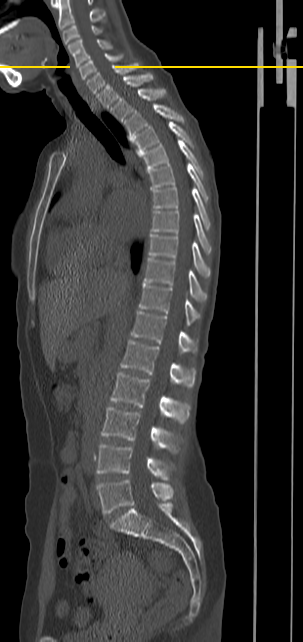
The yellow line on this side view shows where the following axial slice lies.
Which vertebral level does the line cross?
The line runs through the body of C6.
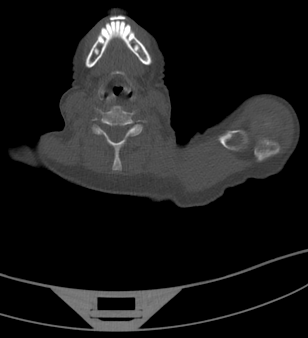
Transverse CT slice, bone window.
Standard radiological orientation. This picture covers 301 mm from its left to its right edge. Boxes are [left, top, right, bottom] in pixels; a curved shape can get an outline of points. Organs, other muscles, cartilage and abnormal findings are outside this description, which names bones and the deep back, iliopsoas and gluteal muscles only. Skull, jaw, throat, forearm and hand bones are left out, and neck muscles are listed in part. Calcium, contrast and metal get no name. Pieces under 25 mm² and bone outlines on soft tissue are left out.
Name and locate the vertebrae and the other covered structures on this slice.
[{"structure": "C6 vertebra", "location": "[97, 109, 134, 125] and [129, 120, 145, 136]"}, {"structure": "part of C7", "location": "[92, 126, 123, 170] and [126, 125, 137, 134]"}, {"structure": "left clavicle", "location": "[218, 131, 248, 149]"}, {"structure": "left humerus", "location": "[261, 119, 273, 131]"}, {"structure": "left scapula", "location": "[255, 126, 278, 161]"}, {"structure": "left deep back muscles (part)", "location": "[124, 149, 143, 170]"}, {"structure": "right deep back muscles (part)", "location": "[83, 143, 108, 167]"}]